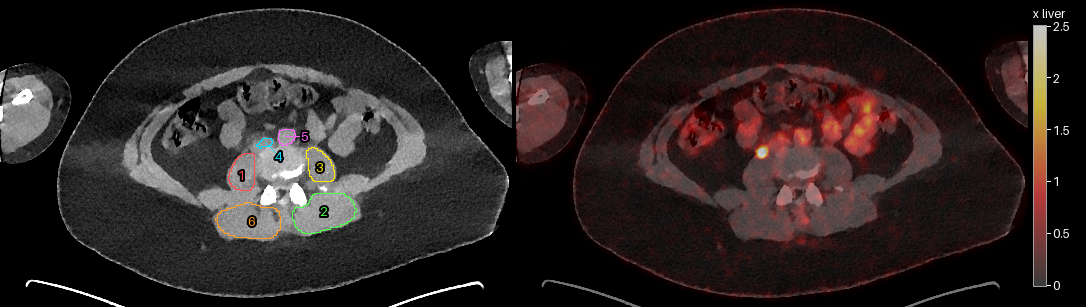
FDG PET/CT, transverse slice; left: CT; right: fused PET/CT.
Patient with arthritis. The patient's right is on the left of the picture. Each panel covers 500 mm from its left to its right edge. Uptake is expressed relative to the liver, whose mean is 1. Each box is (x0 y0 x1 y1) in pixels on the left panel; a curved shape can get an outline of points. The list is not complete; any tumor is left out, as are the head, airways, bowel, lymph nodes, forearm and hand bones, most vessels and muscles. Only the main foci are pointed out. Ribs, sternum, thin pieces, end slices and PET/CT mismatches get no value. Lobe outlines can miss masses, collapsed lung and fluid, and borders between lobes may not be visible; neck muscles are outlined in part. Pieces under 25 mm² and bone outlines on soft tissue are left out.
The slice passes through the abdomen.
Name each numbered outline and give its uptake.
1: right psoas, mean uptake 0.2 times the liver's
2: left deep back muscles, mean uptake 0.1 times the liver's
3: left psoas, mean uptake 0.2 times the liver's
4: inferior vena cava
5: aorta, mean uptake 1.0 times the liver's
6: right deep back muscles, mean uptake 0.2 times the liver's
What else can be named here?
Vertebrae (parts of two levels): outline 298,158 303,161 303,172 297,179 306,198 303,205 299,203 298,192 292,189 296,182 294,177 272,178 269,175 275,170 294,164 and (259 186 272 205) and (315 186 327 192) and (290 190 298 201) and (267 192 275 203)